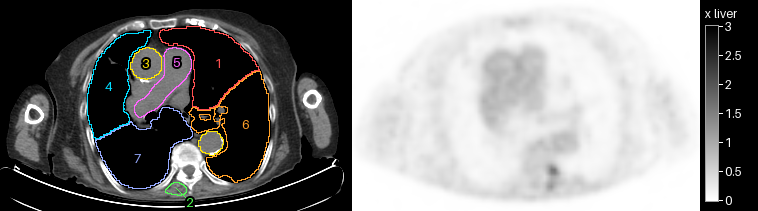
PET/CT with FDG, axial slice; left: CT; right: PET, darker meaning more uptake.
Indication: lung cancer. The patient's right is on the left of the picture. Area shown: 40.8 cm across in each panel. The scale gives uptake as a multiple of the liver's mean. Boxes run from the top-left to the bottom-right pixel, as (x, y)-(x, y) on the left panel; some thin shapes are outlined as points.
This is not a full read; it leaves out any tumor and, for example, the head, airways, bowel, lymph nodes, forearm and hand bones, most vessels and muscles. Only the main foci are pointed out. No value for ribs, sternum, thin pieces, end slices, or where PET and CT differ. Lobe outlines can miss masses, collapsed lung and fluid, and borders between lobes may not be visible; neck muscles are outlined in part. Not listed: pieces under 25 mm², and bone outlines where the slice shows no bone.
Chest.
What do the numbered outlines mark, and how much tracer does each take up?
1: left upper lobe, mean uptake 0.1 times the liver's
2: right deep back muscles
3: aorta, mean uptake 0.8 times the liver's
4: right upper lobe, mean uptake 0.2 times the liver's
5: pulmonary artery, mean uptake 0.8 times the liver's
6: left lower lobe, mean uptake 0.1 times the liver's
7: right lower lobe, mean uptake 0.2 times the liver's
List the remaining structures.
Left deep back muscles: (194, 180)-(220, 193); mean uptake 0.7 times the liver's
Left humerus: (303, 90)-(320, 108); mean uptake 0.4 times the liver's
Right humerus: (25, 104)-(43, 124); mean uptake 0.4 times the liver's
Sternum: (149, 18)-(176, 28)
Vertebrae (parts of two levels): (179, 144)-(200, 176) and (174, 150)-(181, 166) and (178, 171)-(185, 177) and (177, 176)-(200, 188)
Right ribs: (83, 74)-(90, 90) and (81, 102)-(86, 117) and (87, 127)-(94, 149) and (100, 162)-(123, 192) and (157, 165)-(176, 187)
Left ribs: (242, 44)-(257, 60) and (264, 77)-(272, 91) and (269, 105)-(274, 121) and (258, 142)-(271, 175) and (200, 161)-(227, 184)